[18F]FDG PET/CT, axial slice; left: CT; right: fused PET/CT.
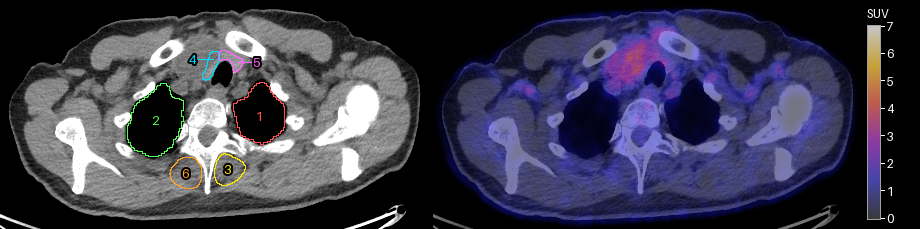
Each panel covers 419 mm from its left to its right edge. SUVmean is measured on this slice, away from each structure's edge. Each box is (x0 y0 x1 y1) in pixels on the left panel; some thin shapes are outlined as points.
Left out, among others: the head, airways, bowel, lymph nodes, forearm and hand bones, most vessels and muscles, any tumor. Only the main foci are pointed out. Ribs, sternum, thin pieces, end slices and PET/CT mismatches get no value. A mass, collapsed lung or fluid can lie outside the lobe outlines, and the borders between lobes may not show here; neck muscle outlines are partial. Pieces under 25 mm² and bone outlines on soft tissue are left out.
The slice passes through the thoracic inlet.
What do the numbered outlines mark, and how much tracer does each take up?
1: left upper lobe, SUVmean 0.4
2: right upper lobe, SUVmean 0.4
3: left deep back muscles, SUVmean 0.9
4: right thyroid lobe
5: left thyroid lobe
6: right deep back muscles, SUVmean 1.1
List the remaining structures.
Left clavicle: (226 31 267 59); SUVmean 1.0
Right clavicle: (150 40 183 66); SUVmean 0.3
Left humerus: (342 83 379 126); SUVmean 0.4
Left scapula: outline 341,107 353,121 367,127 346,143 358,155 361,168 351,179 342,177 339,145 314,143 316,137 336,122; SUVmean 0.8
Right scapula: outline 68,117 81,121 89,148 116,170 89,163 84,171 83,189 78,193 73,190 73,149 56,135 56,126; SUVmean 0.8
Vertebrae (parts of two levels): (188 99 226 126) and outline 191,129 196,131 198,142 205,148 224,132 243,152 241,156 229,151 220,151 216,155 208,192 205,191 201,163 194,155 180,151; SUVmean 1.3
Right ribs: (135 82 153 99) and (115 114 130 127) and (178 124 187 139) and (116 143 132 157)
Left ribs: (271 85 286 101) and (285 116 303 129) and (234 136 292 151)
Focal uptake in the lower neck or upper chest, near the midline, at (194 53 200 62): peak SUV 3.8 in this picture. A focus of increased uptake lies at the edge of the right thyroid lobe, at (200 64 208 73); peak SUV 3.7 in this picture. A focus of increased uptake lies in the lower neck or upper chest, near the midline, next to the right thyroid lobe, at (202 51 207 59); peak SUV 3.6 in this picture.